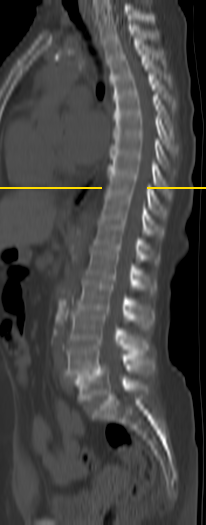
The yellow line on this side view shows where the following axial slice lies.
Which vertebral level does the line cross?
The slice is at T10.
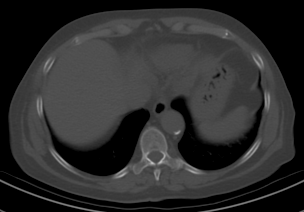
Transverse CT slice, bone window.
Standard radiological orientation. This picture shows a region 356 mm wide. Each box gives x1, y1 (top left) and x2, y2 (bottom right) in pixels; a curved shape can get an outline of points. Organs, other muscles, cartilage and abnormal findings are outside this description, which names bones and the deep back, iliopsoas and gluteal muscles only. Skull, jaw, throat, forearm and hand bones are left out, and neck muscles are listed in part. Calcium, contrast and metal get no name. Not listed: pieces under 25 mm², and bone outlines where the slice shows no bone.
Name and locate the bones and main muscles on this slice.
On this slice:
- Part of T9: x1=153 y1=169 x2=159 y2=179
- T10 vertebra: x1=133 y1=128 x2=177 y2=174
- Left 6th rib: x1=223 y1=30 x2=233 y2=39
- Left 7th rib: x1=252 y1=53 x2=263 y2=71
- Left 8th rib: x1=264 y1=92 x2=269 y2=112
- Left 9th rib: x1=235 y1=140 x2=259 y2=166
- Left 10th rib: x1=174 y1=157 x2=200 y2=173
- Right 6th rib: x1=72 y1=37 x2=79 y2=44
- Right 7th rib: x1=43 y1=58 x2=53 y2=74
- Right 8th rib: x1=37 y1=97 x2=42 y2=117
- Right 9th rib: x1=51 y1=150 x2=82 y2=176
- Right 10th rib: x1=114 y1=163 x2=134 y2=178
- Left deep back muscles: x1=161 y1=169 x2=198 y2=185
- Right deep back muscles: x1=114 y1=171 x2=153 y2=189